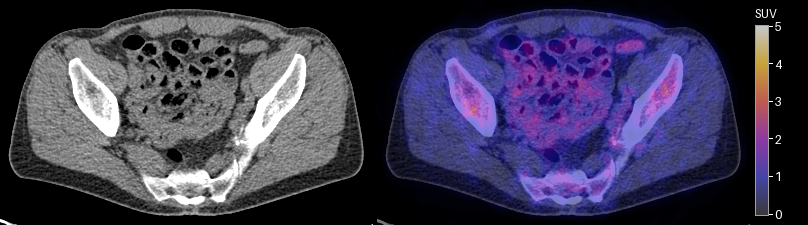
[18F]FDG PET/CT, transverse slice; left: CT; right: fused PET/CT.
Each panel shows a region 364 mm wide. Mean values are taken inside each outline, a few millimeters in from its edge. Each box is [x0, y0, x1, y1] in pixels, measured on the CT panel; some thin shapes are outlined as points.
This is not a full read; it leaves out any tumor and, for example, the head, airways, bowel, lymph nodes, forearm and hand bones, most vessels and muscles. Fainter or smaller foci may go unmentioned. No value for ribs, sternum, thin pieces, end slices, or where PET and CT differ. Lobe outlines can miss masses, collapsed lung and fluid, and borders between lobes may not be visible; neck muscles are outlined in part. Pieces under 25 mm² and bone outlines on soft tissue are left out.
Pelvis.
Outlined structures:
Left iliac artery: [241, 77, 248, 90]
Right iliac artery: [128, 63, 136, 73]
Left iliac vein: [238, 89, 253, 112]
Right iliac vein: [128, 74, 137, 87]
Left gluteus maximus: [234, 137, 334, 193]; mean SUV 0.6
Right gluteus maximus: outline 37,133 96,146 117,157 139,177 148,196 134,195 111,179 44,158 32,142; mean SUV 0.6
Left gluteus medius: [275, 59, 342, 144]; mean SUV 0.7
Right gluteus medius: [29, 65, 76, 136]; mean SUV 0.7
Left gluteus minimus: outline 315,57 322,60 322,78 316,98 299,115 283,121 285,114 305,93 309,65; mean SUV 0.8
Right gluteus minimus: outline 55,57 62,60 70,98 91,125 69,115 58,104 51,82 51,63; mean SUV 0.8
Left iliopsoas muscle: [248, 37, 305, 93]; mean SUV 0.8
Right iliopsoas muscle: [67, 42, 125, 90]; mean SUV 0.9
Left iliac bone: outline 295,54 300,54 305,60 304,87 293,107 252,149 248,142 241,140 248,139 248,126 258,100 286,72 and [240, 156, 250, 170]; mean SUV 1.6
Right iliac bone: [69, 57, 117, 136]; mean SUV 1.7
Sacrum: [143, 160, 237, 204]; mean SUV 1.3